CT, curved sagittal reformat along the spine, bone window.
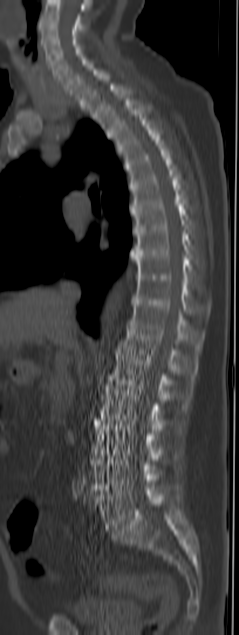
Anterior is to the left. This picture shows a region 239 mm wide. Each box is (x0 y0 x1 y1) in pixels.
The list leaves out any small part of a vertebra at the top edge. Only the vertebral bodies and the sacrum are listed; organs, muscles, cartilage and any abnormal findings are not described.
The vertebral bodies shown are:
C2: (40 0 59 24) (only partly shown)
C3: (41 25 58 40)
C4: (45 43 60 56)
C5: (50 58 66 71)
C6: (60 70 74 86)
C7: (74 83 89 100)
T1: (87 95 104 114)
T2: (98 110 117 131)
T3: (114 128 131 146)
T4: (124 145 144 164)
T5: (128 163 152 184)
T6: (134 185 161 204)
T7: (135 205 167 229)
T8: (136 234 168 254)
T9: (138 255 170 279)
T10: (137 280 170 304)
T11: (131 308 165 329)
T12: (119 333 160 354)
L1: (114 355 145 389)
L2: (101 390 136 420)
L3: (93 425 130 454)
L4: (95 460 128 489)
L5: (101 490 134 524)
Sacrum and coccyx: (112 510 198 624)